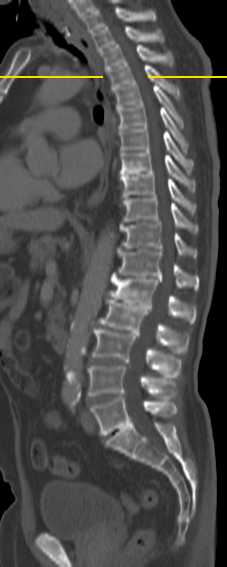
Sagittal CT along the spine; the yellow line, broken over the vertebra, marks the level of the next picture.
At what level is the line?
Level: T4.
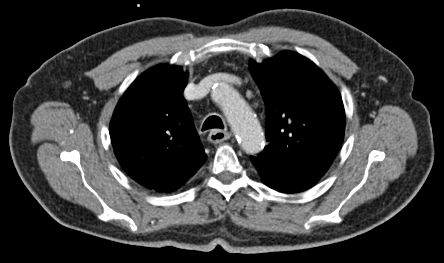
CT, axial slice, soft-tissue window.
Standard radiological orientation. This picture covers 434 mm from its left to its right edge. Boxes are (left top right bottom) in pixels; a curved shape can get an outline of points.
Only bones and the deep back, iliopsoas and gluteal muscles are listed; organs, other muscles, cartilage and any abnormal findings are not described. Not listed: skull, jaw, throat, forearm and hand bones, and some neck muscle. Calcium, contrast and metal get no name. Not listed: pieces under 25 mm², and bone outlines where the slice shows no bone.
| Structure | Location |
|---|---|
| T4 vertebra | (213 145 240 173) and (210 180 244 199) |
| part of T5 | (250 193 261 199) |
| left 2nd rib | (296 48 318 64) |
| left 3rd rib | (342 89 352 118) |
| left 4th rib | (341 137 352 164) |
| left 5th rib | outline 331,177 333,179 329,187 315,198 301,202 288,201 298,199 302,196 299,194 303,194 and outline 244,171 250,180 277,193 286,194 287,196 284,197 286,201 264,198 247,183 243,176 |
| right 2nd rib | (119 73 136 93) |
| right 3rd rib | (102 128 109 148) |
| right 4th rib | (111 166 129 187) |
| right 5th rib | (150 188 196 204) |
| sternum | (189 39 255 60) |
| left scapula | outline 373,150 383,152 384,157 370,164 365,181 340,207 340,219 312,221 308,228 305,223 312,214 331,213 360,183 369,154 |
| right scapula | outline 73,150 79,154 79,163 87,184 110,208 129,217 135,229 124,219 100,217 103,207 85,185 79,168 73,162 61,158 62,152 |
| left deep back muscles | (231 191 264 216) |
| right deep back muscles | (188 191 223 216) |